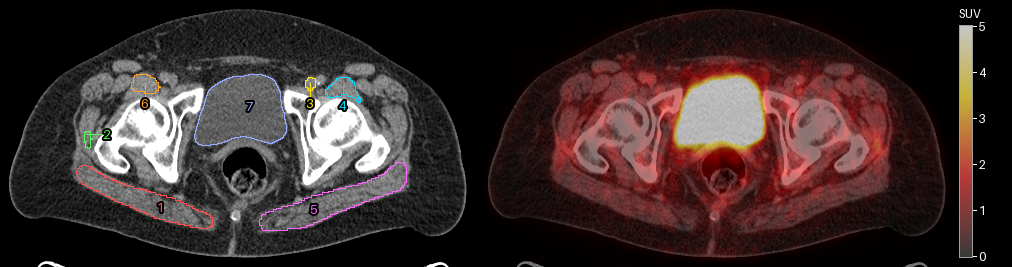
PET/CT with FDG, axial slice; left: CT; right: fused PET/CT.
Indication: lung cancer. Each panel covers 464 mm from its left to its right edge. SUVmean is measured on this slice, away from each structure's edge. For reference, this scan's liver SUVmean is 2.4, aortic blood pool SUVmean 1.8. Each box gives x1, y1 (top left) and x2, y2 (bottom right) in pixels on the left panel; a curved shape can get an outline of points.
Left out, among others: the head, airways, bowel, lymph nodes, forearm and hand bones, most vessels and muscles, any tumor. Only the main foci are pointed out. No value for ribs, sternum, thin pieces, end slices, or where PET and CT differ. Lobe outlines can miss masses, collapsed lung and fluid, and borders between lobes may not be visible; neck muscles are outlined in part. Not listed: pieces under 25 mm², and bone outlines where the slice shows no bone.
Pelvic level.
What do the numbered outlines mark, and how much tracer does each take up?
1: right gluteus maximus, SUVmean about 0.7
2: right gluteus medius
3: left femoral vein
4: left iliopsoas, SUVmean about 0.9
5: left gluteus maximus, SUVmean about 0.7
6: right iliopsoas, SUVmean about 1.0
7: urinary bladder, peak over SUV 5, where the scale ends
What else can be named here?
Left femoral artery: x1=316 y1=74 x2=326 y2=84
Right femoral artery: x1=159 y1=72 x2=167 y2=82
Right femoral vein: x1=168 y1=74 x2=177 y2=85
Left acetabulum, superior pubic ramus and ischium: outline 287,89 318,100 317,110 309,118 310,134 340,148 340,157 310,184 304,184 302,179 305,157 301,123 295,114 285,110 282,101; SUVmean about 1.1
Right acetabulum, superior pubic ramus and ischium: outline 198,88 203,88 203,102 200,110 185,114 181,120 178,176 170,182 157,173 142,151 145,145 155,143 165,135 167,137 173,130 168,100; SUVmean about 1.1
Coccyx or lowest sacrum: x1=231 y1=214 x2=238 y2=221
Left femur: x1=313 y1=98 x2=389 y2=171; SUVmean about 0.6
Right femur: x1=94 y1=98 x2=169 y2=172; SUVmean about 0.6